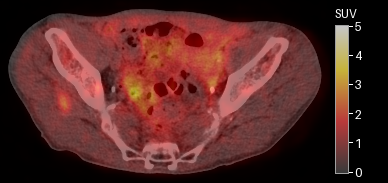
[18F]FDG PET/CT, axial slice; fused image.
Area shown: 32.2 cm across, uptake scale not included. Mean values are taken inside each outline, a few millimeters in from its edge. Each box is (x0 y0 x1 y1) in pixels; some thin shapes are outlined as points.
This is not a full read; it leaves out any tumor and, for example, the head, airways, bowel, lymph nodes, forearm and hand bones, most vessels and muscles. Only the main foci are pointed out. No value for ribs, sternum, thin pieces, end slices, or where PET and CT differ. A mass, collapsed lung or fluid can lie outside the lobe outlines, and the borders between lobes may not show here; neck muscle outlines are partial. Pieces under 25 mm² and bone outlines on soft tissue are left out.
The slice passes through the pelvis.
Left iliac artery at (216 51 223 61). The right iliac artery is at (114 51 120 56). Left iliac vein at (213 62 221 74). Right iliac vein at (111 57 120 70). The left gluteus maximus is at (201 114 286 161), SUVmean 0.7. Right gluteus maximus, outline 37,103 103,134 120,151 121,161 111,164 98,154 54,138 37,113, SUVmean 0.8. The left gluteus medius is at outline 304,51 312,58 315,84 303,101 286,113 261,114 237,122 237,115 256,98 286,85 298,74 299,60, SUVmean 0.6. The right gluteus medius is at outline 25,40 29,43 33,68 83,108 86,114 65,108 64,98 59,99 62,107 44,104 20,88 14,74 14,54 17,46, SUVmean 0.8. The left gluteus minimus is at outline 296,43 303,51 292,74 269,93 250,99 251,94 279,70 288,48, SUVmean 0.7. Right gluteus minimus, outline 34,32 43,35 50,61 72,83 75,96 57,85 37,65 33,51, SUVmean 0.9. The left iliopsoas is at (222 26 281 68), SUVmean 1.0. The right iliopsoas is at (53 17 112 67), SUVmean 0.9. The left ilium is at (221 37 287 116) and (208 114 218 136), SUVmean 1.1. The right ilium is at outline 51,28 61,29 73,47 100,74 103,104 105,108 110,106 107,111 112,125 109,133 102,128 101,111 91,107 54,64 53,49 45,36, SUVmean 1.4. Sacrum outline 114,126 121,141 137,152 151,143 172,143 183,155 203,145 193,162 179,161 175,167 168,168 170,163 167,161 153,161 152,167 147,168 143,159 124,158 111,136: SUVmean 0.8.